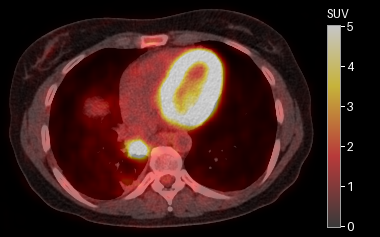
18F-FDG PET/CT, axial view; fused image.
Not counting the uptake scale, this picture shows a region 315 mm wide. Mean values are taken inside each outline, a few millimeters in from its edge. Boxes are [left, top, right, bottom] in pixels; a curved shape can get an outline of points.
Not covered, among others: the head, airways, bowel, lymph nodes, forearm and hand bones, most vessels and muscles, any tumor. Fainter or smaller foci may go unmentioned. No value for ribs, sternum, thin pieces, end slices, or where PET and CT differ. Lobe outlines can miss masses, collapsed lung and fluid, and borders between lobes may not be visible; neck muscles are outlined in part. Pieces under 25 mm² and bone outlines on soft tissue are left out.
Thoracic level.
Left lower lobe [185, 86, 275, 191]: SUVmean about 0.5. Right lower lobe, [53, 112, 133, 198] and [134, 164, 143, 173], SUVmean about 0.8. Right middle lobe [50, 49, 143, 146]: SUVmean about 0.4. Left upper lobe outline 205,41 226,44 249,56 269,85 244,89 229,101 222,102 227,72 216,50 204,45: SUVmean about 0.3. The myocardium is at outline 197,50 210,50 221,59 224,86 212,112 201,122 187,123 182,118 201,112 216,91 219,76 213,59 207,55 193,59 173,87 167,109 160,102 160,95 174,70, over SUV 5, where the scale ends. Left atrium: [168, 110, 179, 120]. Right atrium [119, 81, 158, 132]: SUVmean about 1.3. Left ventricle [168, 56, 218, 117]: SUVmean about 3.9. Right ventricle, [130, 47, 196, 100], SUVmean about 1.7. The aorta is at [171, 132, 192, 152], SUVmean about 1.4. Left deep back muscles [174, 192, 213, 212]: SUVmean about 0.7. Right deep back muscles [127, 193, 166, 214]: SUVmean about 0.8. The sternum is at [140, 35, 167, 46]. The vertebrae (parts of two levels) are at outline 157,147 170,147 178,153 181,159 178,175 183,185 173,186 176,176 169,172 160,174 176,168 177,163 171,158 169,152 157,155 151,165 151,153 and [153, 178, 163, 188] and [154, 186, 183, 203]. The right ribs are at [62, 56, 83, 74] and [45, 86, 55, 106] and [42, 126, 49, 152] and [54, 169, 96, 206] and [127, 173, 152, 197]. Left ribs: [227, 41, 250, 54] and [262, 67, 273, 85] and [276, 101, 283, 123] and [262, 141, 278, 182] and [181, 170, 224, 197].